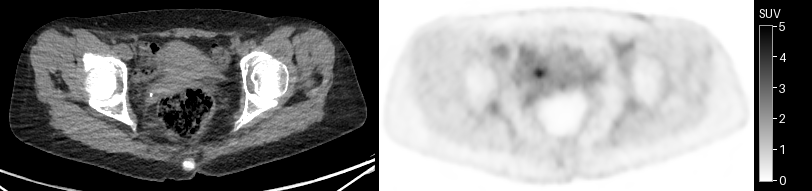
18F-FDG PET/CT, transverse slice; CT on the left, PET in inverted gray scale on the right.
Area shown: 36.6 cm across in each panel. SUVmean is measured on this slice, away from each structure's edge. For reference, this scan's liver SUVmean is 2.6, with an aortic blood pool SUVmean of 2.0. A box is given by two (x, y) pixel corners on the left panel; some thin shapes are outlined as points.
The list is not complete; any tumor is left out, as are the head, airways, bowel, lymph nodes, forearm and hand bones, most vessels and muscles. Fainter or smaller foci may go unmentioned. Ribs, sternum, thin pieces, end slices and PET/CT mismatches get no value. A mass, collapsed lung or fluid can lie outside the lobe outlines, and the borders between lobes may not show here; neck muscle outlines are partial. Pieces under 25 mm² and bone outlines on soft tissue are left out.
The slice passes through the pelvis.
Structures:
Left external iliac or femoral artery: (249, 40)-(255, 47)
Right external iliac or femoral artery: (115, 45)-(124, 51)
Left external iliac or femoral vein: (237, 43)-(249, 55)
Right external iliac or femoral vein: (120, 47)-(132, 59)
Left gluteus maximus: outline (318, 95) (323, 99) (323, 111) (303, 127) (264, 144) (218, 156) (207, 155) (209, 145) (262, 125); SUVmean 0.7
Right gluteus maximus: outline (44, 96) (62, 100) (133, 139) (160, 147) (166, 158) (157, 160) (108, 150) (68, 135) (51, 121); SUVmean 0.7
Left gluteus medius: (313, 43)-(329, 74) and (310, 85)-(320, 93)
Right gluteus medius: (32, 40)-(61, 97); SUVmean 0.8
Left gluteus minimus: (298, 45)-(309, 86); SUVmean 0.8
Right gluteus minimus: (59, 44)-(82, 97); SUVmean 0.7
Left iliopsoas: (257, 31)-(287, 52); SUVmean 0.7
Right iliopsoas: (77, 33)-(117, 57); SUVmean 0.7
Left hip bone around the acetabulum: (235, 52)-(277, 129); SUVmean 1.2
Right hip bone around the acetabulum: (83, 54)-(131, 124); SUVmean 1.0
Coccyx or lowest sacrum: (182, 159)-(193, 169)
Left femur: (251, 59)-(288, 99); SUVmean 0.4
Right femur: (84, 69)-(116, 99); SUVmean 0.3